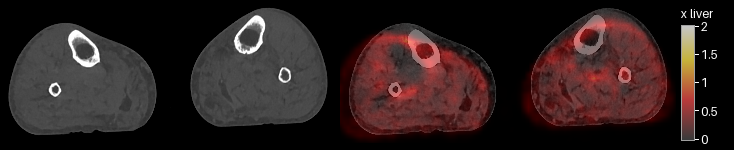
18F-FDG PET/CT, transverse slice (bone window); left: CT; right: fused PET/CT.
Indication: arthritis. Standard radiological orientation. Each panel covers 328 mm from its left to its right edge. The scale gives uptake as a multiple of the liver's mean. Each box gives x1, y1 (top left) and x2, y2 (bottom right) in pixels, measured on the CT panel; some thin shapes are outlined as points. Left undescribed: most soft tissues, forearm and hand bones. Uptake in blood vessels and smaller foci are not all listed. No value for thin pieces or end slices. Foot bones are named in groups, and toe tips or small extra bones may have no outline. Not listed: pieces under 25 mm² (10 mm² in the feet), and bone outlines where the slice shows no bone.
The slice passes through the lower legs.
| Structure | Location | Uptake |
|---|---|---|
| left fibula | x1=278 y1=66 x2=291 y2=82 | - |
| right fibula | x1=48 y1=81 x2=61 y2=96 | - |
| left tibia | x1=234 y1=14 x2=265 y2=54 | mean uptake 0.3 times the liver's |
| right tibia | x1=66 y1=29 x2=99 y2=68 | mean uptake 0.5 times the liver's |